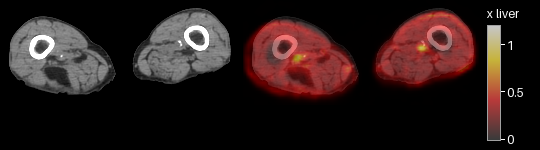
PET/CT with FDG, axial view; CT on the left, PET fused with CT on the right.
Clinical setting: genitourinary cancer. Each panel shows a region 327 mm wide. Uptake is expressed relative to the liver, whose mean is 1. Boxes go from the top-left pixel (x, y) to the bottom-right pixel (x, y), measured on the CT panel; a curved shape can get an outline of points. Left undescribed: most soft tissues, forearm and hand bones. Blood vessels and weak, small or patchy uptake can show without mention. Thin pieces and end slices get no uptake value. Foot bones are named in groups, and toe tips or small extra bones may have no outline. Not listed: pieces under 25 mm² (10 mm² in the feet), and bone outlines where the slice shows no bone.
Thigh level.
| Structure | Location | Uptake |
|---|---|---|
| left femur | (184, 25) to (208, 50) | about 0.2 x liver |
| right femur | (29, 35) to (54, 59) | about 0.2 x liver |